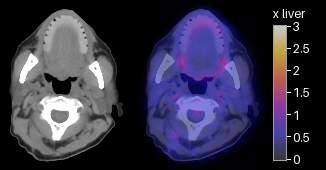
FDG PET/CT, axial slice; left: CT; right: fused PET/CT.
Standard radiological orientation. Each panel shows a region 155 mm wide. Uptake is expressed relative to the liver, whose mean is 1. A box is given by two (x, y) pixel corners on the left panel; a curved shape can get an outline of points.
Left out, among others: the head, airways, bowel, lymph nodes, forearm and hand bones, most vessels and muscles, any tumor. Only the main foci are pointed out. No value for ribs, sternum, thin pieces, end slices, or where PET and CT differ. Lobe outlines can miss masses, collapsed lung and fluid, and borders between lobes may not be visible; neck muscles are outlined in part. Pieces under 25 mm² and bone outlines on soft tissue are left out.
Level of the upper cervical spine.
On this slice:
- Cervical vertebra: (41, 97)-(81, 139); about 0.6 x liver